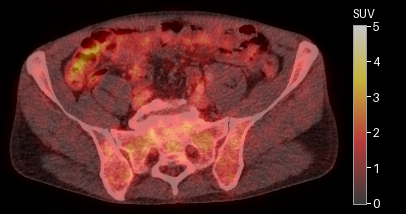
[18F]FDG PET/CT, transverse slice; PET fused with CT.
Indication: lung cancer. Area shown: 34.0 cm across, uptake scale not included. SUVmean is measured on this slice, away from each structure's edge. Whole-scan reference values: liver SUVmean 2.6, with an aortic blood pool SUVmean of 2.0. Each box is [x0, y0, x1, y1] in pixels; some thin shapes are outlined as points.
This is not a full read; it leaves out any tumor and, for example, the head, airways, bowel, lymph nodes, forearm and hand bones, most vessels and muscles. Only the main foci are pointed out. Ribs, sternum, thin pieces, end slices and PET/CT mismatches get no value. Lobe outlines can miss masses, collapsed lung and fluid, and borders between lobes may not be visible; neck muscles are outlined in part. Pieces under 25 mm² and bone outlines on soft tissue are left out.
Pelvis.
Anatomy and uptake:
Right iliac artery: [140, 90, 150, 98]
Left iliac vein: [191, 93, 210, 107]; SUVmean 1.9, below the liver
Right iliac vein: [131, 96, 142, 107]
Left deep back muscles: [181, 176, 211, 195]; SUVmean 0.7
Right deep back muscles: [134, 178, 168, 197]; SUVmean 0.7
Left gluteus maximus: [241, 144, 307, 187]; SUVmean 0.5
Right gluteus maximus: [40, 153, 102, 193]; SUVmean 0.5
Left gluteus medius: [246, 68, 322, 157]; SUVmean 0.8
Right gluteus medius: outline 24,82 90,142 97,153 96,164 81,164 41,140 24,116 18,100 18,91; SUVmean 0.7
Left iliopsoas: [206, 59, 291, 113]; SUVmean 0.8
Right iliopsoas: [52, 73, 130, 126]; SUVmean 0.7
Left ilium: outline 302,41 316,47 314,60 302,80 248,128 242,144 239,177 231,189 223,189 212,168 228,135 229,119 251,116 282,93 291,78 298,45; SUVmean 1.8
Right ilium: outline 35,51 43,51 51,87 63,106 89,124 111,130 111,138 133,174 122,200 112,197 100,177 100,154 91,134 66,115 29,72 28,57; SUVmean 1.7
Sacrum: [112, 111, 227, 193]; SUVmean 2.0